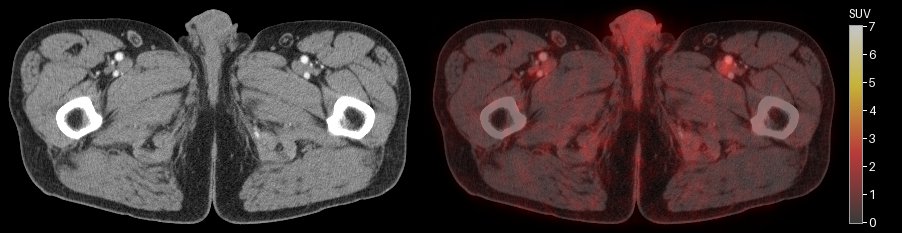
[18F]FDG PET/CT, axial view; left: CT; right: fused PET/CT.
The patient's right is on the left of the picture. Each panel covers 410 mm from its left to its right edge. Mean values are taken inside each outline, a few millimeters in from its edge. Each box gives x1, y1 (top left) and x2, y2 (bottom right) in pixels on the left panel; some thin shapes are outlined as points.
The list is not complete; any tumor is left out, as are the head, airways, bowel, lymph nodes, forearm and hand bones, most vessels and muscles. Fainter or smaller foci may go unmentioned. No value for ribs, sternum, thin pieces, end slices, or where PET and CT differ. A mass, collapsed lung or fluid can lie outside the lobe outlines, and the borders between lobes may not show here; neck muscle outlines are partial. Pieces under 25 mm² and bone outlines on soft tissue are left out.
Level of the upper thighs, below the pelvic bones.
[{"structure": "left gluteus maximus", "location": "x1=245 y1=148 x2=370 y2=209", "uptake": "SUVmean about 0.6"}, {"structure": "right gluteus maximus", "location": "x1=60 y1=150 x2=178 y2=207", "uptake": "SUVmean about 0.6"}, {"structure": "left femur", "location": "x1=327 y1=96 x2=374 y2=138", "uptake": "SUVmean about 0.6"}, {"structure": "right femur", "location": "x1=56 y1=96 x2=102 y2=138", "uptake": "SUVmean about 0.5"}]